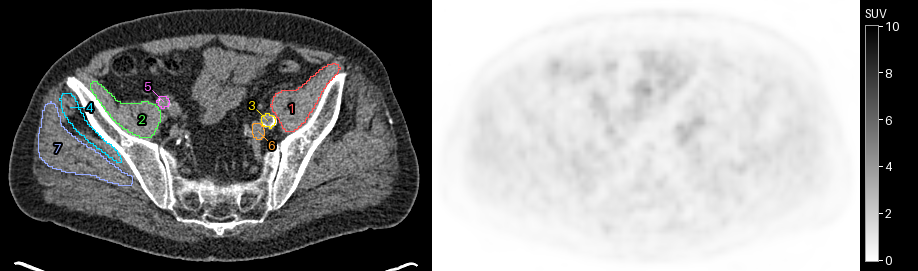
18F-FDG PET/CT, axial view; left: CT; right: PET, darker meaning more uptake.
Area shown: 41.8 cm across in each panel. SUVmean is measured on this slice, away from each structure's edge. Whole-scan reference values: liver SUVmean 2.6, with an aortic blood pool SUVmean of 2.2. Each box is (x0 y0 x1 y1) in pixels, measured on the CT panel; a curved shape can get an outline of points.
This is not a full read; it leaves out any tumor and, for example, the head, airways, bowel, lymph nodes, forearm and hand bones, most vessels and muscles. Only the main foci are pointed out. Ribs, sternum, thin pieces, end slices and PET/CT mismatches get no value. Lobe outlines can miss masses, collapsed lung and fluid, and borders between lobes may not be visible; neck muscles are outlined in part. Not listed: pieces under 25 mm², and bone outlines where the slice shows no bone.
The slice passes through the pelvis.
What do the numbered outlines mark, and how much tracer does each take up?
1: left iliopsoas, SUVmean 0.8
2: right iliopsoas, SUVmean 0.8
3: left iliac artery
4: right gluteus minimus, SUVmean 0.8
5: right iliac artery
6: left iliac vein
7: right gluteus medius, SUVmean 1.1
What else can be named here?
Right iliac vein: (167 103 180 115)
Left gluteus maximus: (270 170 391 231); SUVmean 0.7
Right gluteus maximus: outline 39,167 117,190 163,210 174,223 174,236 162,236 98,212 53,202 39,185 36,174; SUVmean 0.7
Left gluteus medius: (307 90 391 183); SUVmean 1.1
Left gluteus minimus: outline 355,78 365,89 355,107 351,126 340,139 319,149 321,141 338,123 347,81; SUVmean 0.8
Left ilium: outline 339,73 345,73 345,79 337,119 309,156 288,199 276,208 273,206 273,183 281,160 281,143 309,120 327,84; SUVmean 1.1
Right ilium: outline 73,76 95,96 121,129 157,146 168,187 164,202 153,202 124,156 93,128 79,96 68,86 68,78; SUVmean 1.3
Sacrum: (161 149 278 234); SUVmean 0.8